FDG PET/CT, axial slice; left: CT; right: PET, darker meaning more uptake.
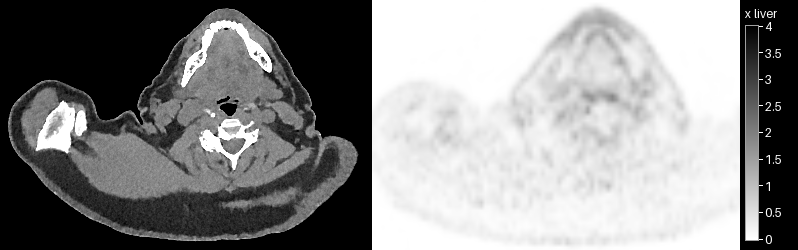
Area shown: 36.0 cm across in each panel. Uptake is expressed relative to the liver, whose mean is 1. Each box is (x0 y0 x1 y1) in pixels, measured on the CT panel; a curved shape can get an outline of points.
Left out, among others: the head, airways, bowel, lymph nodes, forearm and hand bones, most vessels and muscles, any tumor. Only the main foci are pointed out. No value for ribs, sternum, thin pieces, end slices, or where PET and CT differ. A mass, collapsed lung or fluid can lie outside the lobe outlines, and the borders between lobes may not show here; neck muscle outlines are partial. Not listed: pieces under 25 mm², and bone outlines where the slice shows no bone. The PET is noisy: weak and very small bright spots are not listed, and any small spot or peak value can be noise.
Level of the middle cervical spine.
Right clavicle (74 110 87 135): mean uptake 0.5 times the liver's. Right scapula (35 101 74 158): mean uptake 0.4 times the liver's. Cervical vertebrae (parts of two levels), (223 119 239 126) and outline 252,122 253,126 243,132 248,135 260,128 257,141 246,148 234,167 219,151 207,151 201,146 201,133 217,136 220,127 234,133 241,125, mean uptake 0.6 times the liver's.